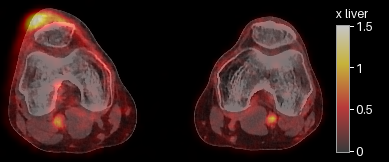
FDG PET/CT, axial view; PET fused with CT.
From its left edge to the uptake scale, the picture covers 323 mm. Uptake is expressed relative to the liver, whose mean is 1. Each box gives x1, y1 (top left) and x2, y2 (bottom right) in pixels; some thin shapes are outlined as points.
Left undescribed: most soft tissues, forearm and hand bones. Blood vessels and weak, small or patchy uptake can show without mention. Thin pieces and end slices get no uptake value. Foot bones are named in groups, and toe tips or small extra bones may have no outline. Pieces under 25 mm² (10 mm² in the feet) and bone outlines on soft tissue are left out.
Level of the knees.
On this slice:
Left femur: x1=218 y1=47 x2=312 y2=115; mean uptake 0.1 times the liver's
Right femur: x1=20 y1=48 x2=112 y2=115; mean uptake 0.1 times the liver's
Left patella: x1=253 y1=21 x2=295 y2=47; mean uptake 0.1 times the liver's
Right patella: x1=35 y1=21 x2=74 y2=47; mean uptake 0.1 times the liver's
A focus of increased uptake lies in the right knee region, next to the right patella, at x1=26 y1=13 x2=63 y2=29; peak uptake 1.4 times the liver's mean. A blood vessel, other physiologic uptake, inflammation or a lesion can look like this.